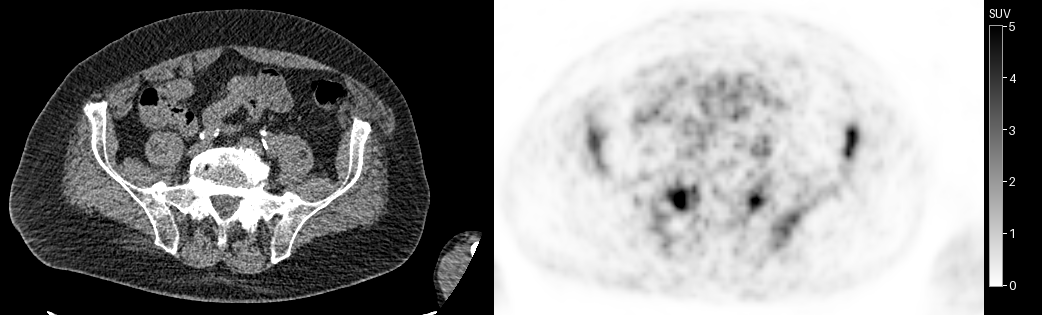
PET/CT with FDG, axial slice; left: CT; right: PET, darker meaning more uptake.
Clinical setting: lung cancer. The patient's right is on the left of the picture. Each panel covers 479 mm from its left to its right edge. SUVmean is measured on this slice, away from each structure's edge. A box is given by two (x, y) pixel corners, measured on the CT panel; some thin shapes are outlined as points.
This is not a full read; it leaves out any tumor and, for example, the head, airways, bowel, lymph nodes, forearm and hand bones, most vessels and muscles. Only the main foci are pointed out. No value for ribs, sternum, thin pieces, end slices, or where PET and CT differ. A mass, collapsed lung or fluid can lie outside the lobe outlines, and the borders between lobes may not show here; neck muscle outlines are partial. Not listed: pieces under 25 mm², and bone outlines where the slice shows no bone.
Pelvis.
The left iliac artery is at (260, 131)-(277, 153). Right iliac artery: (200, 128)-(217, 141). Left iliac vein at (240, 137)-(263, 154). Right iliac vein: (187, 142)-(206, 156). Left deep back muscles, (229, 234)-(263, 271), SUVmean about 0.8. Right deep back muscles (183, 222)-(216, 265): SUVmean about 0.9. The right gluteus maximus is at (115, 234)-(149, 251), SUVmean about 0.6. Left gluteus medius, outline (372, 152) (379, 155) (385, 171) (385, 198) (380, 213) (370, 224) (300, 244) (298, 237) (310, 220) (360, 187), SUVmean about 0.3. Right gluteus medius (63, 145)-(149, 231): SUVmean about 0.4. The right gluteus minimus is at (84, 125)-(89, 145). The left iliopsoas is at (275, 129)-(350, 198), SUVmean about 0.7. Right iliopsoas (107, 131)-(182, 184): SUVmean about 0.6. Left ilium, outline (354, 118) (363, 119) (370, 127) (358, 180) (305, 219) (290, 245) (289, 255) (271, 262) (274, 230) (293, 204) (294, 196) (307, 202) (321, 201) (347, 180), SUVmean about 2.0 away from the focus. Right ilium, outline (101, 101) (106, 102) (105, 150) (108, 161) (126, 181) (138, 187) (148, 188) (155, 184) (155, 193) (168, 208) (177, 227) (174, 255) (155, 244) (155, 231) (144, 208) (96, 160) (92, 149) (92, 122) (84, 107) (90, 102), SUVmean about 1.6. Sacrum, (156, 176)-(293, 233), SUVmean about 1.6 outside the foci. Vertebra, (198, 148)-(267, 181), SUVmean about 0.7.
Focal uptake in the sacrum, at (175, 190)-(191, 209): peak over SUV 5, where the scale ends. Focal uptake in the sacrum, at (257, 195)-(266, 206): peak over SUV 5, where the scale ends. Focal uptake in the left ilium, at (353, 130)-(360, 155): peak over SUV 5, where the scale ends.